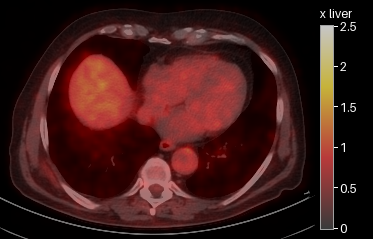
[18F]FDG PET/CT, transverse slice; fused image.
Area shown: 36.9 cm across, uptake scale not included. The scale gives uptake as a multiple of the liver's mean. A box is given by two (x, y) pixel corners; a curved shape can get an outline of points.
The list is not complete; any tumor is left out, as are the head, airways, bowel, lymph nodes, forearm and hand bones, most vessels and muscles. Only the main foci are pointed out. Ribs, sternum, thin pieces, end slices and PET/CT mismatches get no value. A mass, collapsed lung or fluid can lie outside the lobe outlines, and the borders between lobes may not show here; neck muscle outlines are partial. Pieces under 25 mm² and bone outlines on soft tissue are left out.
Lower chest and upper abdomen.
| Structure | Location | Uptake |
|---|---|---|
| liver | (69, 55)-(130, 127) | mean uptake on this slice 1.0 times the whole liver's mean |
| lower lobe of the left lung | (187, 125)-(273, 196) | about 0.3 x liver |
| lower lobe of the right lung | (48, 75)-(158, 197) | about 0.3 x liver |
| middle lobe of the right lung | outline (94, 37) (135, 41) (148, 48) (141, 55) (132, 86) (121, 67) (102, 51) (83, 56) (70, 74) (58, 74) (69, 55) (82, 43) | about 0.2 x liver |
| upper lobe of the left lung | (229, 53)-(276, 129) | about 0.2 x liver |
| heart muscle | outline (223, 63) (238, 66) (245, 75) (248, 84) (246, 100) (241, 113) (230, 126) (215, 133) (205, 133) (203, 129) (222, 122) (235, 108) (242, 88) (238, 73) (232, 69) (221, 70) (199, 93) (184, 103) (182, 96) (209, 69) | - |
| left atrium | (158, 108)-(201, 140) | about 0.7 x liver |
| right atrium | (141, 69)-(178, 117) | about 0.7 x liver |
| left ventricle | (184, 70)-(241, 128) | about 0.7 x liver |
| right ventricle | (162, 53)-(224, 97) | about 0.7 x liver |
| aorta | (172, 148)-(198, 174) | about 0.8 x liver |
| IVC | (137, 106)-(149, 123) | - |
| left paraspinal muscles | (158, 201)-(201, 216) | about 0.4 x liver |
| right paraspinal muscles | (116, 199)-(148, 215) | about 0.4 x liver |
| sternum | (160, 38)-(168, 43) | - |
| vertebrae (parts of three levels) | (140, 159)-(171, 195) and (141, 194)-(171, 206) and (150, 208)-(154, 214) | - |
| right ribs | (48, 65)-(59, 93) and (41, 118)-(48, 150) and (129, 178)-(142, 194) and outline (62, 185) (98, 206) (94, 208) (84, 206) (76, 201) | - |
| left ribs | (261, 54)-(276, 73) and (276, 99)-(282, 123) and outline (270, 154) (269, 162) (257, 179) (238, 197) (227, 204) (222, 204) (222, 202) (236, 194) (254, 176) and (170, 182)-(185, 195) | - |